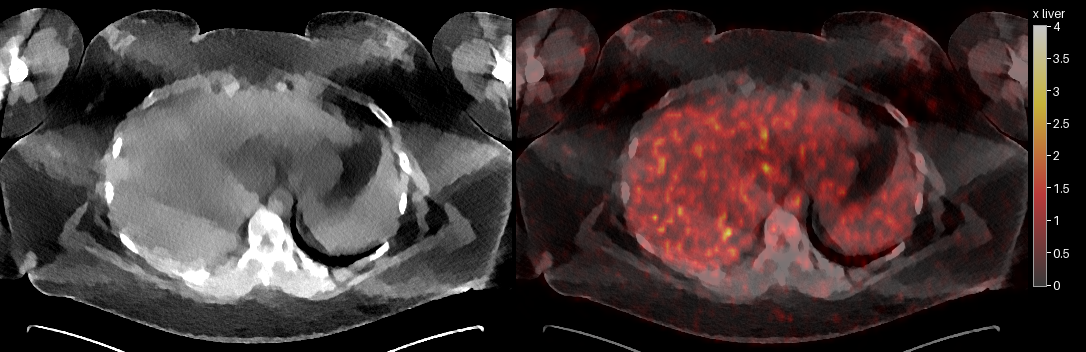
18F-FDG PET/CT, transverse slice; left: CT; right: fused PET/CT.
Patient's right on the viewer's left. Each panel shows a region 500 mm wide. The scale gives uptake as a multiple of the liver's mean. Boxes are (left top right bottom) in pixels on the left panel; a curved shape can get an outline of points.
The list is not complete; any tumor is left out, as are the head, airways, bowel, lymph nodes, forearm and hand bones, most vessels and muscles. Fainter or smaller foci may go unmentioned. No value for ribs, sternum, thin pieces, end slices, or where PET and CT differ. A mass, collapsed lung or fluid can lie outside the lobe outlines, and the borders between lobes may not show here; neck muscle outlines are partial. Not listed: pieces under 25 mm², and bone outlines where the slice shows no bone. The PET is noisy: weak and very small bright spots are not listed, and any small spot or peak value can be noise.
Lower chest and upper abdomen.
Anatomy and uptake:
Liver: (117 88 340 259); here 1.0 times the whole liver's mean
Left lower lobe: outline 293,222 301,241 319,253 327,256 367,254 344,266 330,266 315,260 305,254 293,238
Spleen: (302 146 397 250); mean uptake 0.8 times the liver's
Stomach: (288 133 343 197); mean uptake 0.7 times the liver's; within 1 cm of its outline or inside it: peak uptake 2.0 times the liver's mean
Aorta: (269 188 292 212); mean uptake 1.2 times the liver's
Inferior vena cava: (250 177 259 185)
Left deep back muscles: (272 265 325 295); mean uptake 0.3 times the liver's
Right deep back muscles: (204 263 260 296); mean uptake 0.2 times the liver's
Left humerus: (493 60 511 81)
Right humerus: (9 55 26 81); mean uptake 0.3 times the liver's
Vertebra: (238 208 295 269); mean uptake 0.8 times the liver's
Right ribs: (146 91 153 105) and (114 137 120 156) and (106 182 113 202) and (120 233 136 252) and (181 271 210 282)
Left ribs: (369 103 390 125) and (400 153 410 172) and (400 193 405 213) and outline 288,240 300,255 327,268 327,275 318,275 303,265 298,257 288,249 and (369 242 388 259)